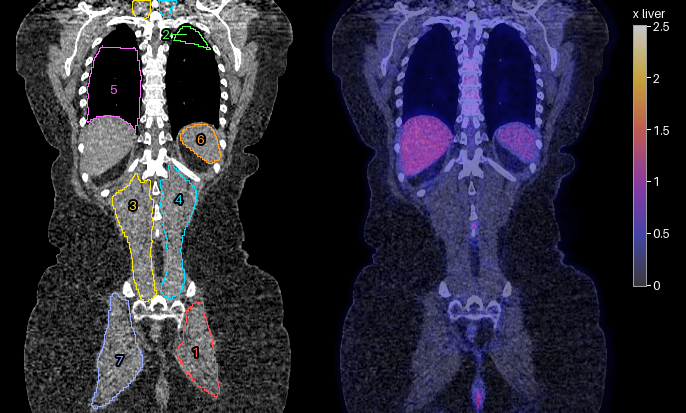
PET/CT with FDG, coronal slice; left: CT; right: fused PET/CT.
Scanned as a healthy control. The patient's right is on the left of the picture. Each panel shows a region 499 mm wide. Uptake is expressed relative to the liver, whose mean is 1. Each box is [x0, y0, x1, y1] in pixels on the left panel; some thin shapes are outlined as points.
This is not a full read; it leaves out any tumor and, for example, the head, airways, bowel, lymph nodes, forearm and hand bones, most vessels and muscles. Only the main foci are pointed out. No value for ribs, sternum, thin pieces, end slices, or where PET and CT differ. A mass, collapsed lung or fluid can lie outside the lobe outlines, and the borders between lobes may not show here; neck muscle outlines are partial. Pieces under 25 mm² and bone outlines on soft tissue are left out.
The plane lies in the back part of the trunk.
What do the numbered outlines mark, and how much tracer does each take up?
1: left gluteus maximus, mean uptake 0.2 times the liver's
2: left upper lobe, mean uptake 0.3 times the liver's
3: right deep back muscles, mean uptake 0.2 times the liver's
4: left deep back muscles, mean uptake 0.2 times the liver's
5: right lower lobe, mean uptake 0.3 times the liver's
6: spleen, mean uptake 0.8 times the liver's
7: right gluteus maximus, mean uptake 0.2 times the liver's
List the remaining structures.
Liver: [83, 117, 134, 176]; mean uptake on this slice 1.0 times the whole liver's mean
Left lower lobe: [166, 41, 219, 138]; mean uptake 0.3 times the liver's
Right upper lobe: [101, 26, 134, 47]; mean uptake 0.3 times the liver's
Left ilium: [186, 283, 194, 296]
Right ilium: [122, 281, 132, 296]
Sacrum: [132, 294, 184, 329]; mean uptake 0.3 times the liver's
Left scapula: outline 222,0 228,0 220,10 220,17 228,26 231,43 238,48 240,53 240,62 237,69 235,69 235,57 227,29 211,12 197,8 197,1 207,9 214,9 220,5
Right scapula: outline 79,3 85,3 87,8 94,12 100,12 105,9 107,9 107,12 93,17 79,32 75,53 69,64 68,74 66,74 66,59 74,52 77,34 88,18 79,8; mean uptake 0.3 times the liver's
Vertebrae (parts of 14 levels): [152, 0, 157, 6] and [150, 12, 160, 20] and [136, 18, 153, 31] and [157, 19, 172, 30] and [159, 29, 165, 40] and [143, 31, 151, 39] and [144, 41, 151, 58] and [157, 45, 163, 58] and [144, 59, 163, 72] and [144, 73, 162, 85] and [144, 88, 163, 100] and [145, 103, 163, 115] and [145, 117, 151, 126] and [157, 117, 162, 126] and [158, 132, 164, 144] and [144, 133, 150, 144] and [141, 148, 168, 175] and [163, 170, 166, 178] and [143, 171, 146, 178] and [153, 183, 158, 194] and [154, 204, 160, 219]; mean uptake 0.6 times the liver's
Right ribs: [107, 16, 135, 25] and [135, 31, 141, 36] and [92, 38, 101, 47] and [140, 42, 145, 49] and [141, 54, 145, 62] and [85, 57, 92, 65] and [82, 72, 88, 80] and [79, 86, 85, 94] and [80, 100, 85, 106] and [141, 116, 145, 122] and [80, 117, 84, 125] and [138, 136, 142, 141] and [79, 144, 82, 151] and [129, 160, 137, 170] and [82, 173, 86, 181] and [101, 189, 109, 195]
Left ribs: [173, 19, 187, 25] and [195, 23, 208, 33] and [166, 32, 171, 37] and [163, 42, 167, 50] and [213, 45, 219, 55] and [163, 56, 165, 63] and [218, 63, 223, 71] and [220, 79, 225, 85] and [221, 92, 226, 99] and [220, 104, 225, 112] and [163, 113, 166, 121] and [219, 119, 224, 125] and [166, 133, 170, 138] and [219, 139, 224, 148] and outline 173,160 181,164 183,167 187,168 198,179 193,179 190,178 189,175 186,175 176,166 and [214, 163, 218, 172]